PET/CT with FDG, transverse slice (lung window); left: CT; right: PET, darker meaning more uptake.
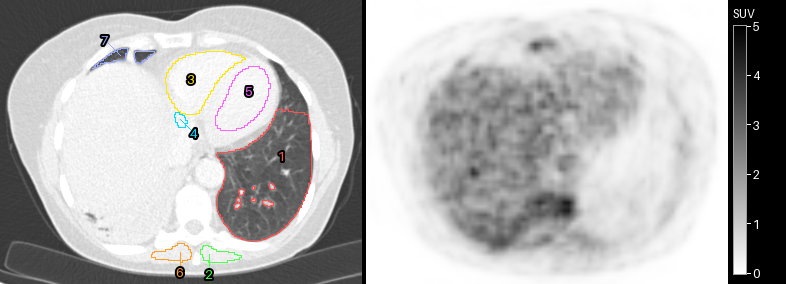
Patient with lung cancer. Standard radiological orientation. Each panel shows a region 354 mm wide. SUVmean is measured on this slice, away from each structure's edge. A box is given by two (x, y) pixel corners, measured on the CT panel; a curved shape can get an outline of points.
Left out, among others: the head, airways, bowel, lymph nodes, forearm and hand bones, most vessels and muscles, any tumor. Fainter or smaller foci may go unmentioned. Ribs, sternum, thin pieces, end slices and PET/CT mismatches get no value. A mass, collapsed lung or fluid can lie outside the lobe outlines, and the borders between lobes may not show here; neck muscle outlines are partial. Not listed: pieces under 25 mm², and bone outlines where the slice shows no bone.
Level of the lung bases and upper abdomen.
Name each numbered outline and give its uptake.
1: left lower lobe, SUVmean 0.5
2: left deep back muscles, SUVmean 1.0
3: right ventricle, SUVmean 1.7
4: right atrium
5: left ventricle, SUVmean 1.8
6: right deep back muscles, SUVmean 0.9
7: right middle lobe
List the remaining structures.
Liver: (63, 64)-(170, 210); SUVmean 2.2
Left upper lobe: (269, 60)-(307, 113)
Myocardium: outline (246, 58) (257, 58) (273, 69) (278, 83) (273, 111) (261, 127) (244, 139) (231, 143) (215, 142) (205, 133) (200, 111) (220, 78); SUVmean 1.5
Aorta: (195, 158)-(224, 187); SUVmean 1.4
Inferior vena cava: (163, 138)-(190, 165); SUVmean 2.3
Sternum: (159, 34)-(190, 46)
Vertebrae (parts of two levels): (162, 188)-(225, 248) and (194, 252)-(197, 264); SUVmean 3.2
Right ribs: (88, 51)-(107, 67) and (61, 81)-(74, 100) and (55, 124)-(62, 148) and (61, 177)-(73, 205) and (154, 237)-(161, 247) and (106, 245)-(146, 253)
Left ribs: (260, 49)-(281, 62) and (299, 84)-(310, 103) and (312, 134)-(319, 159) and (297, 186)-(313, 222) and (220, 233)-(267, 249)